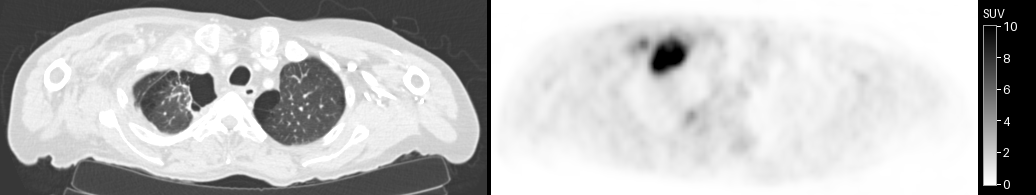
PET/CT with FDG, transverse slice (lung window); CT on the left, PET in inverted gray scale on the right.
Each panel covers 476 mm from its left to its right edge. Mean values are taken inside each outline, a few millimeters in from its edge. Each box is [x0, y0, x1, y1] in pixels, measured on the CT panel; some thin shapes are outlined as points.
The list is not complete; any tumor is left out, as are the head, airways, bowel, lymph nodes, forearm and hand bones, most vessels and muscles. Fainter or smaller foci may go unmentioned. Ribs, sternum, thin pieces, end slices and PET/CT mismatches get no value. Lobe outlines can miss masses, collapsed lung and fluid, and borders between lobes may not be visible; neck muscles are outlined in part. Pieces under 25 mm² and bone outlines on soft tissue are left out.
Chest.
Left upper lobe [253, 56, 345, 144]: SUVmean 0.5. The right upper lobe is at [146, 116, 191, 132] and outline 153,71 156,71 160,77 149,79 144,84 138,101 138,109 135,106 133,85. Left deep back muscles, [233, 139, 263, 160], SUVmean 1.6. Right deep back muscles [190, 136, 223, 163]: SUVmean 1.3. Left clavicle, [258, 27, 279, 54], SUVmean 1.4. Right clavicle [193, 25, 220, 51]: SUVmean 2.0. Left humerus [403, 66, 429, 95]: SUVmean 0.7. Right humerus [44, 59, 70, 91]: SUVmean 1.0. Left scapula: outline 359,125 367,130 367,135 362,140 348,146 328,160 304,164 309,160 338,152. The right scapula is at outline 108,109 114,114 126,140 140,153 151,158 157,158 161,163 141,156 124,140 115,128 108,127 102,123 100,113. The vertebrae (parts of two levels) are at [215, 93, 246, 113] and [196, 114, 226, 140] and [235, 114, 260, 141]. The right ribs are at [185, 37, 194, 48] and [136, 57, 155, 69] and [118, 90, 126, 107] and outline 211,110 211,117 194,136 186,136 171,144 142,140 130,126 138,125 156,136 171,137 185,131. Left ribs: [285, 41, 306, 60] and [321, 53, 339, 70] and [346, 87, 354, 106] and [246, 111, 265, 138] and [324, 124, 343, 144].
A focus of increased uptake lies in the chest, right of the midline, next to the right clavicle, at [157, 33, 200, 77]; peak above SUV 10, the top of the scale. A focus of increased uptake lies in the chest, right of the midline, at [141, 37, 158, 52]; peak SUV 5.7 in this picture. There is a focus of increased uptake in the chest, right of the midline, next to a right rib (peak SUV 3.9 in this picture), at [196, 112, 203, 120].